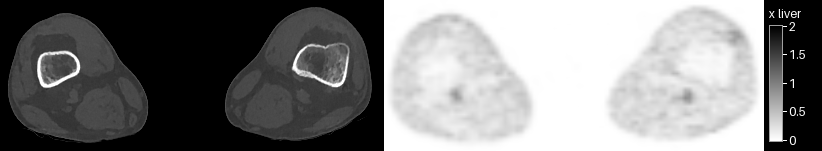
18F-FDG PET/CT, axial slice (bone window); left: CT; right: PET, darker meaning more uptake.
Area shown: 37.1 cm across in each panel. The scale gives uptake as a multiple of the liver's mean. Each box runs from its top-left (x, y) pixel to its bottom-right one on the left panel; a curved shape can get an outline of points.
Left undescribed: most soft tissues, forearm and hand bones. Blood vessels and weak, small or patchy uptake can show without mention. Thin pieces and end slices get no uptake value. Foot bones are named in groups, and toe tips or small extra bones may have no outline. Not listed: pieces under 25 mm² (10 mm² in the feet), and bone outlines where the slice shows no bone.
Thighs.
Left femur (292, 41) to (350, 88): about 0.1 x liver. The right femur is at (37, 49) to (80, 86), about 0.1 x liver.